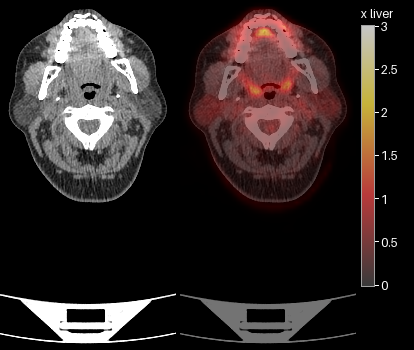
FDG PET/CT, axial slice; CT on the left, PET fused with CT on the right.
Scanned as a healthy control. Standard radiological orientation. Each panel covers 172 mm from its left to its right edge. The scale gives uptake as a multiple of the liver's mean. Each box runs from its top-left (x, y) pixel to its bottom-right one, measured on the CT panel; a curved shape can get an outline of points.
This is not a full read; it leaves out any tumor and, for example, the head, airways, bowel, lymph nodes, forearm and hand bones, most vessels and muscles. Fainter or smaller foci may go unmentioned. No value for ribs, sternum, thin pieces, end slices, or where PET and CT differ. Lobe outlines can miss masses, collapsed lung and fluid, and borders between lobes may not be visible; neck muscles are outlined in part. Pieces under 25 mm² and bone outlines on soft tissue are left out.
Level of the upper cervical spine.
Outlined structures:
- Cervical vertebra: (64, 105) to (111, 148); mean uptake 0.5 times the liver's
Focal uptake at the level of the upper neck, over 4 cm in front of the spine, near the midline, at (77, 28) to (90, 35): peak uptake 2.0 times the liver's mean. Focal uptake at the level of the upper neck, right of the midline, in front of the spine, at (70, 86) to (79, 93): peak uptake 1.7 times the liver's mean. Focal uptake at the level of the upper neck, left of the midline, in front of the spine, at (103, 81) to (109, 88): peak uptake 1.6 times the liver's mean.